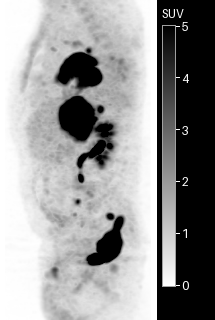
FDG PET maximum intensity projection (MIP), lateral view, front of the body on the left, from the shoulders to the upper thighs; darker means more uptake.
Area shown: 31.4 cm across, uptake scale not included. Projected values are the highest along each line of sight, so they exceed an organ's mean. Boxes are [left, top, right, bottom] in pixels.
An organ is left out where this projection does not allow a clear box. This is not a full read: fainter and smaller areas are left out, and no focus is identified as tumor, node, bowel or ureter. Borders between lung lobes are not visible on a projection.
Organs that stand out:
Urinary bladder: [60, 244, 109, 270]; peak over SUV 5, where the scale ends
Kidney region: [80, 112, 120, 173]; peak over SUV 5, where the scale ends
An area of increased uptake lies at the level of the pelvis, covering [95, 215, 123, 263]; peak over SUV 5, where the scale ends. An area of increased uptake lies at the level of the chest, covering [53, 51, 103, 89]; peak over SUV 5, where the scale ends. A focus of increased uptake lies at the level of the chest, at [85, 47, 91, 53]; peak over SUV 5, where the scale ends. A focus of increased uptake lies at the level of the chest, at [75, 90, 83, 93]; peak SUV 3.2 in this picture. Focal uptake at the level of the chest, at [118, 59, 122, 64]: peak SUV 2.7 in this picture.
Further increased uptake at [77, 172, 83, 183] (peak over SUV 5, where the scale ends) lies outside the named organs, though on this projection it may overlap them. There is also increased uptake at [58, 95, 92, 140] and [97, 105, 102, 112] on this projection (highest among them: peak over SUV 5, where the scale ends).